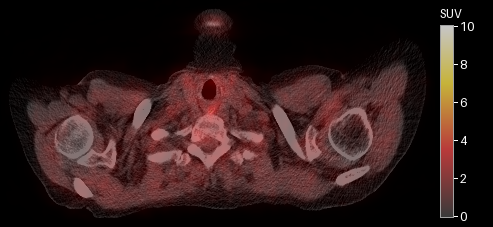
18F-FDG PET/CT, transverse slice; fused image.
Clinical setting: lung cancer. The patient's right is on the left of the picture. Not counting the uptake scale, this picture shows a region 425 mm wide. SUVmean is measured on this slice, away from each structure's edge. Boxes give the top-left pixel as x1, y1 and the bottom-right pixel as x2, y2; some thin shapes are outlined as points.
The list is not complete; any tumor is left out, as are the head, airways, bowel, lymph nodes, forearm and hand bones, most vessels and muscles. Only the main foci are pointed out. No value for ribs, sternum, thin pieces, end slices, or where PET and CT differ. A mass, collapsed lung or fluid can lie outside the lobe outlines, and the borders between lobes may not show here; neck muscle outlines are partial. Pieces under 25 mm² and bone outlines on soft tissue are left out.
Lower neck and top of the chest.
Outlined structures:
- Left thyroid lobe: x1=220 y1=89 x2=231 y2=109
- Right thyroid lobe: x1=185 y1=88 x2=197 y2=109
- Left deep back muscles: x1=213 y1=159 x2=238 y2=184; SUVmean 1.4
- Right deep back muscles: x1=176 y1=160 x2=203 y2=186; SUVmean 1.6
- Left clavicle: outline 274,105 286,116 299,146 304,151 305,159 287,140 273,113
- Right clavicle: x1=133 y1=99 x2=151 y2=133
- Left humerus: x1=328 y1=106 x2=372 y2=160; SUVmean 0.8
- Right humerus: x1=54 y1=115 x2=93 y2=160; SUVmean 0.7
- Left scapula: x1=305 y1=130 x2=333 y2=162 and x1=336 y1=166 x2=367 y2=185; SUVmean 1.3
- Right scapula: x1=75 y1=142 x2=115 y2=167 and x1=73 y1=178 x2=91 y2=197; SUVmean 1.2
- Vertebrae (parts of three levels): x1=198 y1=114 x2=223 y2=126 and x1=189 y1=125 x2=232 y2=170 and x1=176 y1=153 x2=189 y2=166 and x1=232 y1=153 x2=241 y2=163
- Right ribs: x1=178 y1=128 x2=190 y2=134 and x1=152 y1=130 x2=168 y2=139 and x1=149 y1=151 x2=181 y2=161
- Left ribs: x1=231 y1=131 x2=261 y2=142 and x1=239 y1=150 x2=254 y2=158
A focus of increased uptake lies in the lower neck, near the midline, next to the spine and the left thyroid lobe, at x1=207 y1=102 x2=219 y2=115; peak SUV 3.9 in this picture.